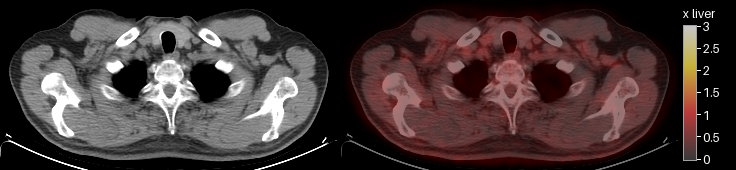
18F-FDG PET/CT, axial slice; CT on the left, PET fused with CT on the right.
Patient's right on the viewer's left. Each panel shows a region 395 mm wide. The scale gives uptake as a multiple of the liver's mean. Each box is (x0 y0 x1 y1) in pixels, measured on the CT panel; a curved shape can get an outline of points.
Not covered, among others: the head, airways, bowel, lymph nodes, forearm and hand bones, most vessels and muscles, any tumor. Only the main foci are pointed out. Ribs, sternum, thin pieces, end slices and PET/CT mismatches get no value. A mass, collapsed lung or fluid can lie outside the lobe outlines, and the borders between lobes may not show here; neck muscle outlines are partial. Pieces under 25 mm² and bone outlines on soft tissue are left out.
Lower neck and top of the chest.
On this slice:
Left upper lobe: (193 66 228 100)
Right upper lobe: (113 62 144 96)
Left thyroid lobe: (168 24 190 47)
Right thyroid lobe: (149 25 167 46)
Left deep back muscles: (176 104 201 130); mean uptake 0.3 times the liver's
Right deep back muscles: (137 104 164 129); mean uptake 0.4 times the liver's
Left clavicle: (200 30 221 47)
Right clavicle: (116 29 137 48)
Right humerus: (42 72 57 82)
Left scapula: (254 77 297 139); mean uptake 0.3 times the liver's
Right scapula: (41 74 82 135); mean uptake 0.4 times the liver's
Vertebrae (parts of two levels): (155 61 183 83) and outline 176,83 182,85 195,100 186,99 177,106 173,116 174,131 171,133 165,111 156,102 144,101 143,98 160,84 162,92 170,99 175,94; mean uptake 0.5 times the liver's
Right ribs: (108 61 123 72) and (143 83 152 91) and (104 86 118 99)
Left ribs: (215 62 230 72) and (186 81 195 91) and (228 82 241 96)